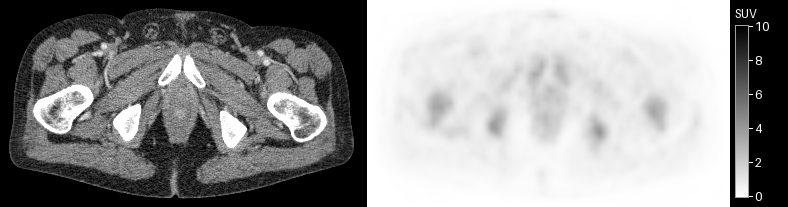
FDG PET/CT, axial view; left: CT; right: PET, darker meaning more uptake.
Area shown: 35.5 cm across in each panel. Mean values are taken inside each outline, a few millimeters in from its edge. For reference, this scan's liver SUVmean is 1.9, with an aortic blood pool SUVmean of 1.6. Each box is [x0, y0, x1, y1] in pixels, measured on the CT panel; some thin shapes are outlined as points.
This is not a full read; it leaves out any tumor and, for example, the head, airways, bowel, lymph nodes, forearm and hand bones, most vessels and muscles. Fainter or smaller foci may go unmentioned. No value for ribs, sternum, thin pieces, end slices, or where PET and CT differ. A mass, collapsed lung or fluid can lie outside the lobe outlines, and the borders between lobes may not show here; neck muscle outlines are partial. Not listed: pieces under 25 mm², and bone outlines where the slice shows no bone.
Pelvis.
Left gluteus maximus [199, 141, 329, 182]: SUVmean 0.6. The right gluteus maximus is at [28, 132, 152, 178], SUVmean 0.6. Left iliopsoas [267, 64, 291, 88]: SUVmean 0.9. The right iliopsoas is at [71, 56, 97, 81], SUVmean 0.8. The left ischium is at [221, 110, 246, 148], SUVmean 2.8. The left pubic body is at [184, 55, 204, 88], SUVmean 2.6. Right ischium, [113, 104, 140, 140], SUVmean 2.9. Right pubic body, [159, 53, 180, 85], SUVmean 2.8. Left femur, [267, 92, 325, 141], SUVmean 1.5. Right femur, [34, 85, 93, 133], SUVmean 1.8.